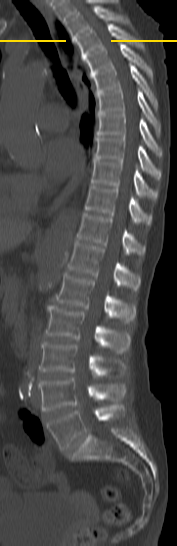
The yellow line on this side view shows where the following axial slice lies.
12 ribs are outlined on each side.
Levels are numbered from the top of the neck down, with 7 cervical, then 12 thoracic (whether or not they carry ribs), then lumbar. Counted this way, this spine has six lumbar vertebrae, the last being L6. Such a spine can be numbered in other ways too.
Level: T4.
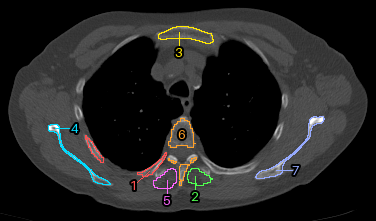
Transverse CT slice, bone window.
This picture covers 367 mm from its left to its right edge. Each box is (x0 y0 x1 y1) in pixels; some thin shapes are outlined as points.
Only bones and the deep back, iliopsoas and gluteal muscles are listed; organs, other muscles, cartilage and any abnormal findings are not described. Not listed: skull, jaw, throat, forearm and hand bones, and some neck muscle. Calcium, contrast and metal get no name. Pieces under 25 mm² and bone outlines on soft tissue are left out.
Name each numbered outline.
1: right rib 5
2: left paraspinal muscles
3: sternum
4: right scapula
5: right paraspinal muscles
6: T4
7: left scapula
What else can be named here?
Part of T5: (154 169 164 176) and (200 166 209 174) and (168 155 176 160) and (187 154 196 160)
Left rib 2: (245 41 267 63)
Left rib 3: (282 94 287 108)
Left rib 4: (273 123 283 140)
Left rib 5: outline 199,153 215,165 227,169 256,163 255,167 244,173 217,173 210,170
Right rib 2: (113 35 136 51)
Right rib 3: (76 80 84 93)
Right rib 4: (74 106 82 120)